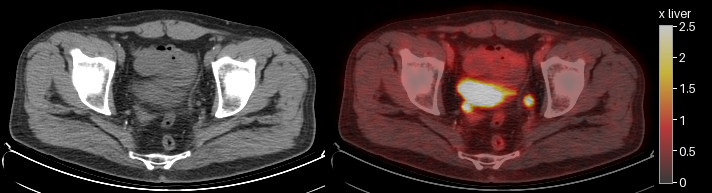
PET/CT with FDG, axial slice; CT on the left, PET fused with CT on the right.
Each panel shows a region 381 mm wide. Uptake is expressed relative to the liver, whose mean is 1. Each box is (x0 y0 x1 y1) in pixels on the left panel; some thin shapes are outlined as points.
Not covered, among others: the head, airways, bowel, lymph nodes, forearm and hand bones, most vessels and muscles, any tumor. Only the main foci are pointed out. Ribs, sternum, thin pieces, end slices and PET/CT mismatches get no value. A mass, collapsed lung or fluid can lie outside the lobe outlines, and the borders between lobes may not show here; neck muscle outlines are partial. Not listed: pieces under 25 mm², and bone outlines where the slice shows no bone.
Pelvis.
| Structure | Location | Uptake |
|---|---|---|
| urinary bladder | (133 84 153 99) | peak above 2.5 times the liver's mean, the top of the scale |
| left external iliac or femoral artery | (213 44 220 52) | - |
| right external iliac or femoral artery | (113 42 119 49) | - |
| left external iliac or femoral vein | (205 50 215 66) | - |
| right external iliac vein | (117 48 124 63) | - |
| left gluteus maximus | (191 120 299 166) | mean uptake 0.2 times the liver's |
| right gluteus maximus | (30 110 128 162) | mean uptake 0.3 times the liver's |
| left gluteus medius | (258 69 302 125) | mean uptake 0.3 times the liver's |
| right gluteus medius | (25 57 55 111) | mean uptake 0.4 times the liver's |
| left gluteus minimus | (242 64 278 115) | mean uptake 0.3 times the liver's |
| right gluteus minimus | (51 56 80 105) | mean uptake 0.4 times the liver's |
| left iliopsoas | (222 39 272 59) | mean uptake 0.3 times the liver's |
| right iliopsoas | (61 34 113 58) | mean uptake 0.5 times the liver's |
| left ilium and acetabulum | (212 57 254 117) | mean uptake 0.3 times the liver's |
| right ilium and acetabulum | (71 49 114 114) | mean uptake 0.4 times the liver's |
| sacrum | (129 152 189 168) | - |
Increased uptake in or close to the urinary bladder lies at (129 80 174 110); peak above 2.5 times the liver's mean, the top of the scale.
There is increased uptake outside the named organs at (196 97 203 104) (peak above 2.5 times the liver's mean, the top of the scale).